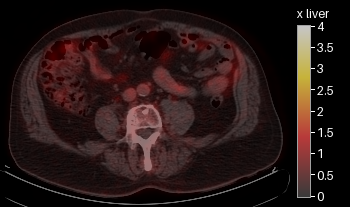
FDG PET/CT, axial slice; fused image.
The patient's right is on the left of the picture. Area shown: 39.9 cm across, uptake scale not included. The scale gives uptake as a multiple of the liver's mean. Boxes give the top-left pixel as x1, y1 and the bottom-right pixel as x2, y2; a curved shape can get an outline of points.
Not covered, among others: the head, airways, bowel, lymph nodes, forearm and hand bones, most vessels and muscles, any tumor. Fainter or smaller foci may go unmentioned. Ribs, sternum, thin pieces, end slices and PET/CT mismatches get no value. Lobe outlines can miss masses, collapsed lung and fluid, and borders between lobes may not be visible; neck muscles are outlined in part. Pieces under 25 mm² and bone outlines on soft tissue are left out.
Abdomen.
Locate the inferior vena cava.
At x1=123 y1=88 x2=135 y2=100.
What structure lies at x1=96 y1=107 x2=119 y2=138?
Right psoas, mean uptake 0.3 times the liver's.
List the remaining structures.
Left deep back muscles: x1=152 y1=142 x2=189 y2=176; mean uptake 0.3 times the liver's
Left psoas: x1=162 y1=100 x2=192 y2=133; mean uptake 0.2 times the liver's
Right deep back muscles: x1=105 y1=148 x2=142 y2=177; mean uptake 0.3 times the liver's
Vertebra: outline 140,105 151,105 157,111 161,124 156,127 140,127 134,130 134,133 144,140 153,134 156,135 148,152 150,162 148,170 145,169 144,150 138,142 134,142 132,147 126,141 117,142 126,135 127,117 130,110; mean uptake 0.6 times the liver's
Aorta: x1=137 y1=84 x2=149 y2=95